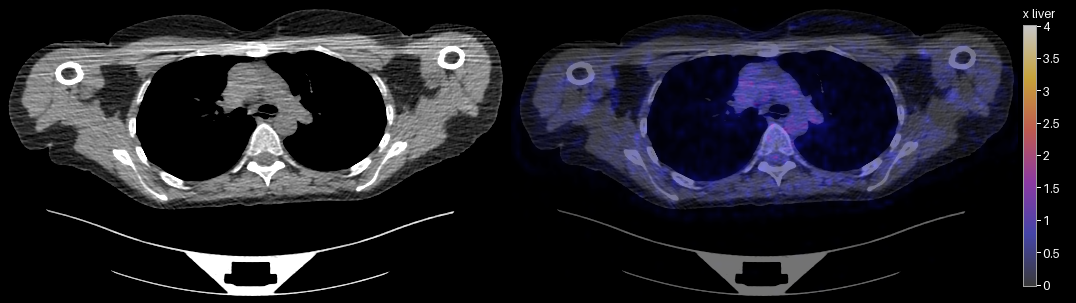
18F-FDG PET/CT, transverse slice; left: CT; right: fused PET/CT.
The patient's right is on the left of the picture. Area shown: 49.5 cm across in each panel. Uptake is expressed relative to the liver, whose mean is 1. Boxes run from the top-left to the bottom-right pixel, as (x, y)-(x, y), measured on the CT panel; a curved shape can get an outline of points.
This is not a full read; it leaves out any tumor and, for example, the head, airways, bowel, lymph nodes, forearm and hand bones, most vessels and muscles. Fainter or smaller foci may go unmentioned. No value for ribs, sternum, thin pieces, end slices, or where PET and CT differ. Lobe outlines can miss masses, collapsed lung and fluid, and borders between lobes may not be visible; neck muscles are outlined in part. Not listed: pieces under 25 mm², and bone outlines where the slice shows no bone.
Thoracic level.
Left lower lobe, (285, 114)-(385, 169), mean uptake 0.2 times the liver's. Right lower lobe, (144, 115)-(255, 180), mean uptake 0.2 times the liver's. Left upper lobe (268, 52)-(384, 125): mean uptake 0.2 times the liver's. Right upper lobe (138, 55)-(247, 143): mean uptake 0.2 times the liver's. The aorta is at (230, 64)-(263, 94) and (274, 114)-(298, 136), mean uptake 0.8 times the liver's. Pulmonary artery, (263, 75)-(311, 121), mean uptake 0.8 times the liver's. Left deep back muscles (273, 170)-(305, 191): mean uptake 0.4 times the liver's. Right deep back muscles (229, 173)-(263, 192): mean uptake 0.4 times the liver's. Left humerus, (438, 46)-(464, 68), mean uptake 0.3 times the liver's. Right humerus (55, 62)-(83, 84): mean uptake 0.2 times the liver's. Left scapula: outline (397, 141) (405, 142) (404, 148) (382, 164) (375, 179) (370, 184) (358, 190) (359, 186) (367, 183) (374, 176) (390, 148). Right scapula at outline (114, 149) (123, 149) (128, 154) (137, 174) (143, 183) (154, 192) (164, 195) (165, 199) (159, 198) (148, 190) (143, 185) (134, 170) (115, 156). Sternum at (237, 42)-(274, 56). Vertebra (249, 124)-(282, 155) and outline (278, 162) (282, 162) (283, 166) (276, 169) (269, 176) (268, 185) (262, 175) (247, 168) (249, 164) (258, 167) (271, 167): mean uptake 0.7 times the liver's. The right ribs are at (187, 50)-(202, 55) and (138, 79)-(149, 101) and (129, 118)-(135, 135) and (136, 147)-(148, 165) and (161, 172)-(188, 188). Left ribs at (316, 47)-(334, 54) and (373, 75)-(385, 94) and (386, 105)-(392, 123) and (380, 133)-(388, 149) and (349, 158)-(369, 175).